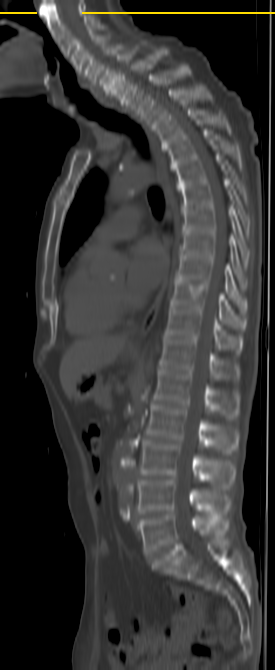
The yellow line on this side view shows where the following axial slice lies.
The line crosses the front arch of C1, the atlas.
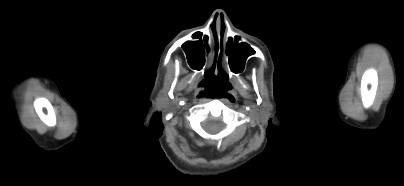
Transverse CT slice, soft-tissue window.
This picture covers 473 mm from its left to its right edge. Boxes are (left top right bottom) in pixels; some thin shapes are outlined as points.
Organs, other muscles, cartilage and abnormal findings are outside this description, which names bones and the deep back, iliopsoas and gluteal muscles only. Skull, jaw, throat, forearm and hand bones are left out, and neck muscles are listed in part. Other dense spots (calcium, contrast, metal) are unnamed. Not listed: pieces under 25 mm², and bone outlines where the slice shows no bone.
| Structure | Location |
|---|---|
| C1 vertebra | (189 101 248 138) |
| part of C2 | (210 106 220 115) |
| left humerus | (361 69 376 105) |
| right humerus | (34 97 54 125) |